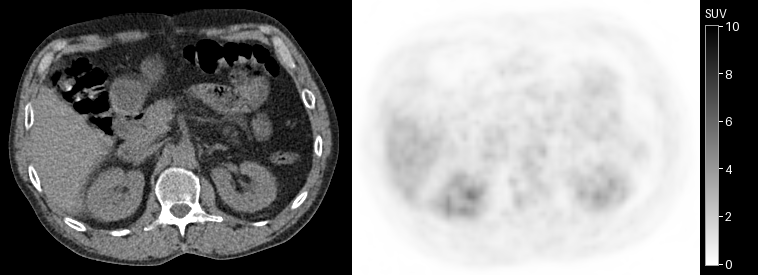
PET/CT with FDG, axial view; left: CT; right: PET, darker meaning more uptake.
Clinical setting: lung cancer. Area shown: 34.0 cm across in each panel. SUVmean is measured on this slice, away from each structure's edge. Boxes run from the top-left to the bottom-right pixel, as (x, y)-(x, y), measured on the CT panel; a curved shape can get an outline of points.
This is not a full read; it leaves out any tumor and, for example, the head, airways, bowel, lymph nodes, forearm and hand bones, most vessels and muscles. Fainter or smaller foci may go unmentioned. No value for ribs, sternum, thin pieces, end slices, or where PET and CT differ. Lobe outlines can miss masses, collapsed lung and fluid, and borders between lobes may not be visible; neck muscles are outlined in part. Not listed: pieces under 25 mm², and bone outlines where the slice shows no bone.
The slice passes through the abdomen.
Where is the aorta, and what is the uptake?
At (171, 143)-(194, 165); mean SUV 1.8, similar to the liver.
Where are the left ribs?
At (302, 89)-(314, 107) and (315, 135)-(321, 154) and (293, 192)-(306, 207) and (255, 221)-(267, 225).
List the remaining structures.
Left adrenal: (207, 144)-(226, 153)
Liver: (31, 86)-(109, 214); mean SUV 2.0
IVC: (141, 144)-(157, 156)
Right ribs: (25, 103)-(32, 127) and (28, 166)-(40, 190) and (64, 218)-(84, 230) and (110, 229)-(129, 234)
Left kidney: (213, 161)-(277, 211); mean SUV 2.3, above the liver
Right kidney: (85, 168)-(144, 220); mean SUV 2.8, above the liver
Stomach with its contents: (111, 57)-(163, 103); mean SUV 0.7, well below the liver
Vertebra: (148, 168)-(221, 234); mean SUV 1.6
Pancreas: (141, 100)-(174, 145); mean SUV 1.2, below the liver
Left paraspinal muscles: (188, 223)-(260, 251); mean SUV 0.7
Left psoas muscle: (202, 180)-(214, 205)
Right psoas muscle: (147, 194)-(157, 211)
Right paraspinal muscles: (96, 228)-(177, 254); mean SUV 0.7
Increased uptake in or close to the right kidney lies at (113, 190)-(124, 200); SUV up to 5.1 here.